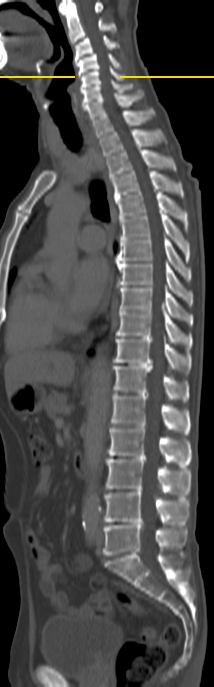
Sagittal CT along the spine; the yellow line, broken over the vertebra, marks the level of the next picture.
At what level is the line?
Level: C5.
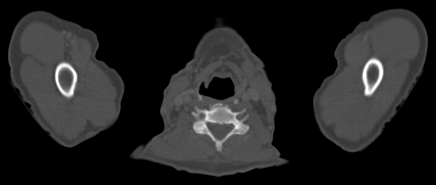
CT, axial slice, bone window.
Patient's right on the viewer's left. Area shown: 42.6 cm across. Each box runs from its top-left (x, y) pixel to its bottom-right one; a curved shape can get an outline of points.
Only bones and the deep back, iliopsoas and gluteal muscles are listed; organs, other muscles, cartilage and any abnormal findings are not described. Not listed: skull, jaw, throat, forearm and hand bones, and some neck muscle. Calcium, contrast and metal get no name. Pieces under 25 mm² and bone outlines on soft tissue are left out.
The C5 vertebra is at outline (216, 103) (222, 103) (223, 107) (226, 105) (236, 113) (245, 110) (237, 114) (238, 120) (248, 116) (242, 122) (248, 125) (246, 132) (232, 133) (222, 142) (220, 150) (216, 149) (216, 143) (208, 133) (198, 133) (193, 129) (193, 125) (203, 125) (206, 116) (201, 112) (196, 118) (192, 113) (195, 107) (209, 111). The part of C6 is at (194, 120) to (203, 124). Left humerus at (362, 56) to (383, 96). Right humerus at (55, 60) to (76, 97).